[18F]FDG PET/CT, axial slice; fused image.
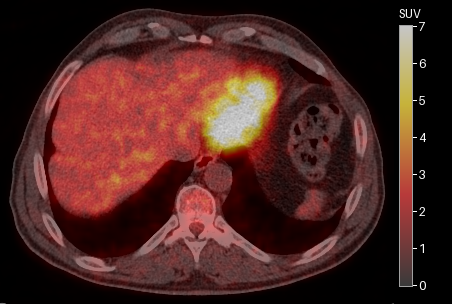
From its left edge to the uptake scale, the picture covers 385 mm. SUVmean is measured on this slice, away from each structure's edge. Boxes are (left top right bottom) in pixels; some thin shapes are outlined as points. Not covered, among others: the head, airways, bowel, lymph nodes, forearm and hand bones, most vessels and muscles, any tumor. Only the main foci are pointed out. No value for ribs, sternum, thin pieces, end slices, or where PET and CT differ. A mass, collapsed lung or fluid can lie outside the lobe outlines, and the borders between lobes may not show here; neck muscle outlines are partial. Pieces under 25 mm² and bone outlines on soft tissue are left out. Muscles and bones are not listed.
Lower chest and upper abdomen.
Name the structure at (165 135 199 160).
Inferior vena cava, SUVmean 2.0.
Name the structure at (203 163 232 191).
Aorta, SUVmean 1.2.
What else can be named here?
Myocardium: (223 120 247 139); peak above SUV 7, the top of the scale
Spleen: (296 189 325 219); SUVmean 1.4
Left upper lobe: (291 60 319 80)
Liver: (48 51 238 214); SUVmean 2.4
Right lower lobe: outline 175,165 179,169 192,167 192,170 176,188 165,222 135,250 127,248 118,256 105,257 101,252 97,256 86,253 65,236 52,213 51,205 58,206 67,219 98,221 110,216 123,204 142,197 146,188 159,183 162,175 and (45 128 49 150); SUVmean 0.6
Left lower lobe: (223 171 342 253) and (228 160 243 173); SUVmean 0.5